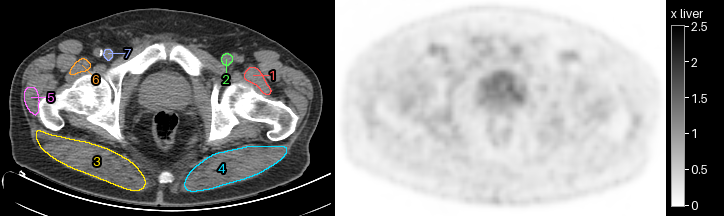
PET/CT with FDG, transverse slice; left: CT; right: PET, darker meaning more uptake.
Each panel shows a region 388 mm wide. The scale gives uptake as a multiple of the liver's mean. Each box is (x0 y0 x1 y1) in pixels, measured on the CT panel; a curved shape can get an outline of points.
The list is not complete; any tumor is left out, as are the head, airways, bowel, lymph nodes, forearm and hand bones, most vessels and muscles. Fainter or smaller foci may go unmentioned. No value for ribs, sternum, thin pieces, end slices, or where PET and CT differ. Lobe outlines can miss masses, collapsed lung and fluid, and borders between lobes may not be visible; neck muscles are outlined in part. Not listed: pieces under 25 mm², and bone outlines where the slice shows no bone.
Pelvis.
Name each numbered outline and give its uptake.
1: left iliopsoas, mean uptake 0.3 times the liver's
2: left femoral vein
3: right gluteus maximus, mean uptake 0.3 times the liver's
4: left gluteus maximus, mean uptake 0.3 times the liver's
5: right gluteus medius, mean uptake 0.4 times the liver's
6: right iliopsoas
7: right femoral vein
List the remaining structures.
Left femoral artery: (236 56 243 62)
Right femoral artery: (93 48 101 56)
Left acetabulum and ischium: (209 85 237 141); mean uptake 0.5 times the liver's
Left pubic bone: (170 46 199 75); mean uptake 0.6 times the liver's
Right hip bone: outline 155,44 163,47 165,56 140,73 127,73 121,81 117,110 121,136 119,140 89,121 88,117 103,108 114,96 114,90 105,74; mean uptake 0.6 times the liver's
Coccyx or lowest sacrum: (159 172 172 181)
Left femur: (222 83 297 140); mean uptake 0.4 times the liver's
Right femur: (39 74 110 129); mean uptake 0.5 times the liver's